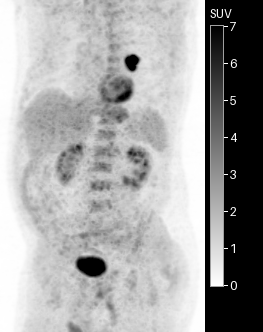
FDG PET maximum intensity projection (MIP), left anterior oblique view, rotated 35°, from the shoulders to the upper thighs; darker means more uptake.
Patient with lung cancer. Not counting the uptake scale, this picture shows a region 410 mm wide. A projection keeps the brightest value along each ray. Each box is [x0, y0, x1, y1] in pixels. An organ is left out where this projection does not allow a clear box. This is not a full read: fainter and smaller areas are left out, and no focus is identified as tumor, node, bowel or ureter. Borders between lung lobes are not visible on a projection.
Organs that stand out:
Heart: [70, 64, 133, 110]; peak above SUV 7, the top of the scale
Liver: [19, 88, 107, 167]; projected value about SUV 2.3
Spleen: [120, 104, 170, 155]; projected value about SUV 2.0
Right kidney: [50, 137, 88, 189]; peak SUV 6.2 in this picture
Left kidney: [115, 142, 154, 195]; peak SUV 6.4 in this picture
Urinary bladder: [73, 254, 109, 284]; peak above SUV 7, the top of the scale
Focal uptake in the left lung field, in or next to the left lower lobe, at [123, 53, 141, 72]: peak above SUV 7, the top of the scale.